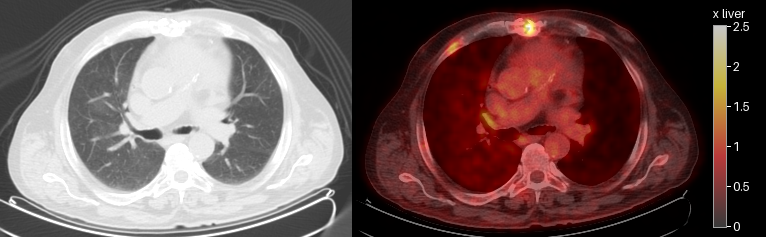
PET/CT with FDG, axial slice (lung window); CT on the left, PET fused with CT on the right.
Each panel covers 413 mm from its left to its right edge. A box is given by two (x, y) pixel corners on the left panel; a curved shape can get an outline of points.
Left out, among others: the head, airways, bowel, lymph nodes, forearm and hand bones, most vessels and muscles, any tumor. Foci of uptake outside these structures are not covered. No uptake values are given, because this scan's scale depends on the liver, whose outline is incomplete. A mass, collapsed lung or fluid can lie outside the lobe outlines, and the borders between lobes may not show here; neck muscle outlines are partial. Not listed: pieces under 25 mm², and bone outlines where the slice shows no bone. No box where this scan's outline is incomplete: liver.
Chest.
On this slice:
Lower lobe of the left lung: (202, 141)-(272, 184)
Lower lobe of the right lung: outline (156, 143) (163, 148) (164, 155) (154, 177) (137, 190) (116, 190) (126, 184) (139, 166) (145, 163)
Upper lobe of the left lung: (223, 38)-(283, 152)
Upper lobe of the right lung: (68, 36)-(155, 188)
Heart muscle: (196, 62)-(222, 90)
Right ventricle: (159, 42)-(204, 78)
Aorta: (141, 68)-(170, 99) and (188, 133)-(213, 158)
Pulmonary artery: outline (178, 76) (191, 80) (191, 97) (196, 104) (208, 110) (222, 127) (223, 132) (219, 136) (211, 135) (197, 126) (188, 109) (166, 123) (137, 126) (137, 122) (153, 105) (176, 91)
Left paraspinal muscles: (186, 189)-(215, 206)
Right paraspinal muscles: (151, 190)-(177, 209)
Left scapula: outline (305, 155) (311, 155) (311, 159) (306, 164) (297, 165) (292, 170) (289, 177) (280, 185) (269, 187) (286, 178) (297, 160)
Right scapula: outline (47, 173) (54, 174) (62, 179) (68, 190) (76, 197) (86, 198) (97, 203) (72, 196) (59, 180) (45, 180) (43, 177)
Sternum: (149, 19)-(184, 35)
Vertebrae (parts of two levels): (154, 145)-(209, 196) and (179, 190)-(183, 200)
Right ribs: (82, 48)-(96, 63) and (61, 123)-(76, 170) and outline (163, 166) (165, 176) (149, 194) (124, 204) (107, 202) (101, 198) (112, 201) (114, 198) (110, 193) (129, 195) (138, 192) (161, 173)
Left ribs: (269, 60)-(285, 89) and outline (287, 124) (290, 124) (290, 138) (285, 153) (272, 174) (260, 184) (272, 170) (271, 163) and (195, 165)-(212, 185)